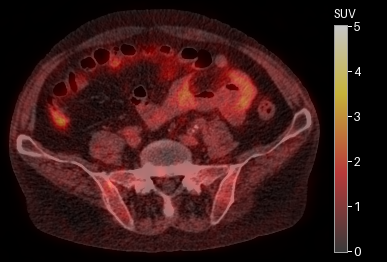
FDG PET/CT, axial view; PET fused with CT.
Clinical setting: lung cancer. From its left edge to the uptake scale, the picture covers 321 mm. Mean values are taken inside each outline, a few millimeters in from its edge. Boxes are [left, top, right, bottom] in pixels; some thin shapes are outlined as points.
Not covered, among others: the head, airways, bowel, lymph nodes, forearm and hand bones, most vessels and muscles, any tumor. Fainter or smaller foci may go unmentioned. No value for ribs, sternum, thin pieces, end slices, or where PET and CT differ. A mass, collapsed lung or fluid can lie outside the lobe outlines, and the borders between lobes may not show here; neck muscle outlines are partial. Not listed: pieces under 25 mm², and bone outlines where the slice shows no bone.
The slice passes through the pelvis.
Left iliac artery: [192, 118, 206, 131]. Right iliac artery at [122, 127, 140, 135]. Left iliac vein at [179, 135, 198, 146]. Right iliac vein: [127, 136, 137, 147]. Left deep back muscles, [178, 199, 206, 231], SUVmean 0.5. Right deep back muscles, [135, 199, 164, 234], SUVmean 0.6. Left gluteus maximus at [233, 199, 252, 215]. Right gluteus maximus: [102, 218, 109, 223]. The left gluteus medius is at outline 302,133 306,136 303,146 286,163 254,191 239,195 242,173 253,161 271,155, SUVmean 0.8. Right gluteus medius outline 27,159 40,159 77,170 97,187 103,204 99,206 78,192 48,180 31,168: SUVmean 0.7. Left psoas, [201, 121, 232, 155], SUVmean 1.0. Left iliacus: [236, 150, 249, 160]. Right psoas, [92, 132, 123, 160], SUVmean 1.0. The right iliacus is at [70, 156, 97, 168]. The left ilium is at outline 304,107 311,115 311,124 271,152 250,158 235,179 229,208 217,223 210,223 213,199 228,167 272,147 289,131 295,113, SUVmean 1.1. Right ilium outline 19,135 29,136 50,155 80,162 95,173 104,172 126,205 134,228 124,228 108,211 99,185 80,166 69,161 22,154 16,147: SUVmean 1.1. Sacrum, outline 187,158 198,165 227,165 227,171 211,183 201,183 200,191 182,188 184,176 181,174 169,177 152,175 149,178 159,192 174,195 171,214 165,211 164,199 157,192 152,189 136,191 134,186 127,188 107,175 116,170 138,169 145,159 177,162, SUVmean 1.1.